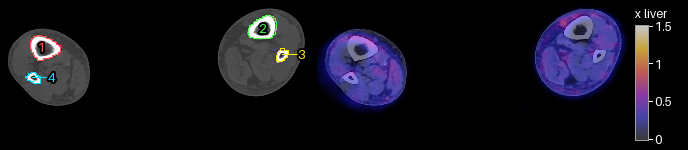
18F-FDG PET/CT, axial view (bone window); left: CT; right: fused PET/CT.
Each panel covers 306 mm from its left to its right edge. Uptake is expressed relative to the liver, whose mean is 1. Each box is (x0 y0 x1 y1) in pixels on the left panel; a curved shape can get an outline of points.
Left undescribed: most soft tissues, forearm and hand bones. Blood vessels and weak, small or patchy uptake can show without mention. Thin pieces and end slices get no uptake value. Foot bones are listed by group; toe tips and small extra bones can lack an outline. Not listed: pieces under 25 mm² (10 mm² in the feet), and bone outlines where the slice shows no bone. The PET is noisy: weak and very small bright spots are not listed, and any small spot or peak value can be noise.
Lower legs.
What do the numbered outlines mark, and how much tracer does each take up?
1: right tibia, mean uptake 0.2 times the liver's
2: left tibia, mean uptake 0.1 times the liver's
3: left fibula
4: right fibula